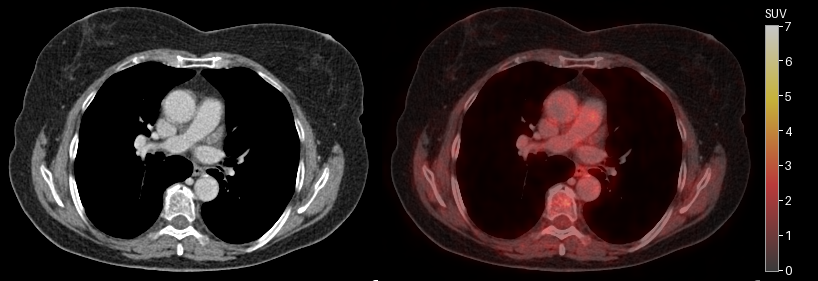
FDG PET/CT, axial view; CT on the left, PET fused with CT on the right.
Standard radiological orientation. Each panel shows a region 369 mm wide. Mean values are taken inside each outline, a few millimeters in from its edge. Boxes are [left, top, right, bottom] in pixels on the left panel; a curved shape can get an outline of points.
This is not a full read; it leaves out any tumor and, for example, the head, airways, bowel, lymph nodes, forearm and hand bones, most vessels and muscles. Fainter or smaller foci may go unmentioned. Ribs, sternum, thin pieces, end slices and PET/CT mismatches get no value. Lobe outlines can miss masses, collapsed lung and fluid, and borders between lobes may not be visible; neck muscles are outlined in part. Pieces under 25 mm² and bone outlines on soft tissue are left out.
Chest.
Structures:
Lower lobe of the left lung: [201, 170, 290, 243]; mean SUV 0.3
Lower lobe of the right lung: [77, 156, 191, 238]; mean SUV 0.3
Upper lobe of the left lung: [203, 68, 299, 195]; mean SUV 0.3
Upper lobe of the right lung: [75, 62, 194, 177]; mean SUV 0.3
Aorta: [164, 90, 196, 121] and [194, 174, 219, 201]; mean SUV 1.5
Pulmonary artery: outline 204,99 214,99 220,104 219,121 213,129 182,152 166,152 147,146 188,127; mean SUV 1.8
Left paraspinal muscles: [184, 238, 217, 257]; mean SUV 1.2
Right paraspinal muscles: [141, 236, 176, 254]; mean SUV 1.4
Left scapula: [298, 169, 328, 212]
Right scapula: [41, 167, 62, 205]
Sternum: [179, 58, 216, 67]
Vertebrae (parts of two levels): [166, 185, 194, 221] and outline 169,225 175,230 193,227 205,238 205,243 200,243 191,234 184,235 182,238 171,234 161,234 156,238 150,237 and [178, 244, 182, 254]; mean SUV 2.1
Right ribs: [118, 58, 137, 69] and [83, 93, 94, 110] and [70, 134, 77, 160] and [70, 178, 85, 221]
Left ribs: [260, 73, 280, 90] and [295, 121, 303, 141] and [295, 162, 303, 190] and outline 286,210 290,210 273,237 256,249 246,250 256,244 258,239 277,223